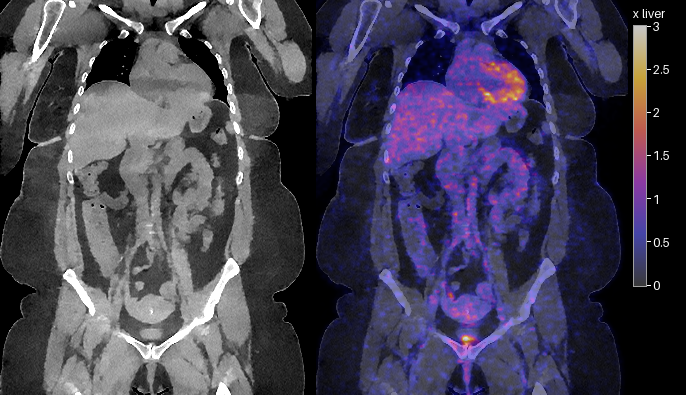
PET/CT with FDG, coronal view; left: CT; right: fused PET/CT.
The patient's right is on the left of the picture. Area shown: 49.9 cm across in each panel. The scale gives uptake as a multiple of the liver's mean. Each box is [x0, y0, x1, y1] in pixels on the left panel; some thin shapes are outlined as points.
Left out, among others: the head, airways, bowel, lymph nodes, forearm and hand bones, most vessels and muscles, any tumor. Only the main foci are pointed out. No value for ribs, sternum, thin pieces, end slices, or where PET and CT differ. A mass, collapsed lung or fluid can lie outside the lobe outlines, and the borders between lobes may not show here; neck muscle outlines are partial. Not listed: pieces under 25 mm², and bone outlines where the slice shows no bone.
The plane lies in the middle of the trunk.
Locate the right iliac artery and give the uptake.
Outline 141,236 143,237 142,243 133,252 121,289 117,298 113,301 113,295 128,252 135,244 136,239; mean uptake 0.5 times the liver's.
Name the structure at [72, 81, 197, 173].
Liver, mean uptake on this slice 1.0 times the whole liver's mean.
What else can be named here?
Left ilium, acetabulum and pubic bone: outline 229,257 233,257 237,262 237,273 225,281 219,298 213,305 210,318 200,320 181,338 169,344 158,358 152,358 152,346 162,344 175,332 184,329 194,317 202,318 208,299 221,279 225,262; mean uptake 0.6 times the liver's
Right middle lobe: [86, 61, 131, 84]; mean uptake 0.2 times the liver's
Left gluteus medius: [223, 275, 246, 329]; mean uptake 0.2 times the liver's
Right upper lobe: [93, 34, 135, 60]; mean uptake 0.2 times the liver's
Right atrium: [129, 61, 157, 98]; mean uptake 0.8 times the liver's
Spleen: [225, 122, 232, 131]
Left gluteus minimus: [216, 285, 229, 330]; mean uptake 0.3 times the liver's
Pulmonary artery: [157, 42, 175, 60]; mean uptake 0.8 times the liver's
Inferior vena cava: [135, 175, 146, 211] and [140, 167, 143, 171]
Right gluteus minimus: [68, 286, 82, 314]; mean uptake 0.1 times the liver's
Right ribs: [118, 30, 128, 38] and [99, 41, 106, 48] and [89, 57, 93, 66] and [82, 72, 86, 81] and [79, 86, 82, 94] and [74, 104, 79, 113] and [69, 124, 74, 133] and [68, 151, 71, 161] and [66, 171, 72, 181]
Left iliac artery: outline 157,219 160,222 166,249 163,248 159,240 157,233 157,222 155,221 and outline 166,260 168,260 174,272 184,300 181,298 179,290 172,280 172,274 169,266 166,263
Right common iliac artery: [147, 222, 151, 228]
Right iliopsoas: [82, 285, 111, 354]; mean uptake 0.2 times the liver's
Left thyroid lobe: [152, 0, 167, 13]
Right femur: [73, 389, 81, 394]
Left ribs: [181, 30, 190, 38] and [204, 41, 211, 48] and [216, 54, 220, 63] and [221, 69, 226, 78] and [227, 84, 231, 93] and [230, 102, 234, 113] and [233, 122, 238, 133] and [238, 147, 242, 158] and [236, 172, 242, 184]
Left clavicle: outline 202,0 205,0 206,3 200,9 186,16 174,26 170,33 166,29 168,21 186,14 197,2
Left iliac vein: [143, 226, 159, 251]
Urinary bladder: [140, 327, 162, 339]; peak over 3 x liver, where the scale ends
Myocardium: outline 180,62 198,65 210,80 211,89 209,94 199,104 171,100 165,94 162,81 175,95 181,96 183,99 196,100 204,95 206,84 204,76 199,71 195,68 183,68 177,71 171,69 171,65 179,64; mean uptake 1.7 times the liver's
Portal and splenic vein: [127, 134, 142, 139]
Right ventricle: [155, 81, 170, 100]
Right gluteus medius: [56, 294, 69, 323]
Left humerus: [238, 0, 261, 26]; mean uptake 0.4 times the liver's
Right thyroid lobe: [143, 0, 151, 13]
Pancreas: [168, 137, 183, 155] and [133, 151, 148, 170]; mean uptake 0.5 times the liver's
Right external iliac or femoral vein: [112, 297, 121, 323]; mean uptake 0.6 times the liver's
Left iliopsoas: outline 172,241 176,242 177,248 187,261 190,278 196,290 212,279 222,267 219,281 215,289 207,297 203,310 198,315 190,315 186,308 185,297 180,289 178,275 172,264 and [197, 327, 220, 363]; mean uptake 0.2 times the liver's
Left femur: [216, 381, 230, 394] and [202, 326, 207, 333]; mean uptake 0.2 times the liver's
Right scapula: [69, 0, 75, 5]
Left scapula: [226, 0, 233, 3]
Left external iliac or femoral vein: [181, 300, 189, 323]
Left ventricle: [163, 69, 205, 99]; mean uptake 1.4 times the liver's
Right pubic bone: outline 119,332 132,336 133,339 150,347 148,358 144,358 132,343 129,343 119,335; mean uptake 1.1 times the liver's
Right ilium: outline 66,269 73,270 78,283 92,302 92,315 75,287 63,278 63,272; mean uptake 0.5 times the liver's
Right common iliac vein: [136, 226, 142, 235]
Aorta: [140, 40, 165, 73] and [151, 167, 160, 209]; mean uptake 0.8 times the liver's
Left upper lobe: outline 180,35 195,37 209,47 211,53 216,57 217,64 223,74 226,100 213,96 216,91 214,81 207,71 182,49 179,40; mean uptake 0.2 times the liver's
Right humerus: [32, 0, 64, 58]; mean uptake 0.3 times the liver's
Stomach: [188, 107, 210, 131]; mean uptake 0.4 times the liver's
Right clavicle: [98, 2, 116, 15] and [124, 19, 141, 31]
Increased uptake in or close to the urinary bladder lies at [146, 336, 156, 343]; peak over 3 x liver, where the scale ends.